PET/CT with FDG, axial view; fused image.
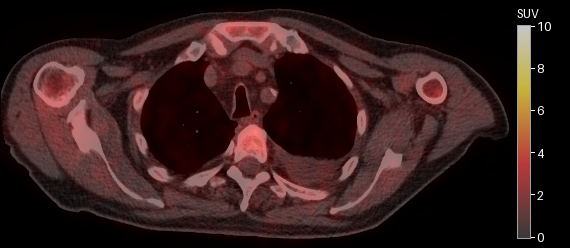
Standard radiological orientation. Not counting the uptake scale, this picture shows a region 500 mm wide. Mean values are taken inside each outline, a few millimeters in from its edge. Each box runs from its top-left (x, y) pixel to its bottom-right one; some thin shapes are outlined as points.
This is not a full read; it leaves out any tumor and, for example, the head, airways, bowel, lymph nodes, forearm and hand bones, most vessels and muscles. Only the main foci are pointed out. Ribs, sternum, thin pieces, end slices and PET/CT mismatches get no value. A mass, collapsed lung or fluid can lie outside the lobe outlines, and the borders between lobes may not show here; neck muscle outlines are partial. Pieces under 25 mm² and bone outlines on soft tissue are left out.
Chest.
Left upper lobe (263, 54) to (356, 159): SUVmean 0.6. The right upper lobe is at (141, 62) to (236, 172), SUVmean 0.7. The left deep back muscles are at (252, 187) to (282, 212), SUVmean 1.0. The right deep back muscles are at (208, 182) to (240, 207), SUVmean 0.9. Left clavicle: (271, 42) to (276, 49). The right clavicle is at (212, 39) to (225, 53). The left humerus is at (416, 72) to (446, 103), SUVmean 2.1. Right humerus (34, 62) to (83, 107): SUVmean 2.0. Left scapula outline (388, 148) (401, 155) (399, 165) (384, 170) (358, 203) (332, 212) (332, 208) (343, 206) (362, 195) (373, 181): SUVmean 1.3. The right scapula is at outline (82, 100) (85, 101) (85, 121) (94, 131) (112, 172) (128, 189) (137, 195) (159, 200) (161, 206) (126, 193) (98, 155) (82, 152) (67, 120) (72, 108), SUVmean 1.7. Sternum at (214, 22) to (276, 41). Vertebrae (parts of three levels), (241, 125) to (260, 133) and (234, 131) to (266, 162) and outline (230, 168) (238, 171) (244, 179) (252, 180) (268, 176) (251, 191) (244, 210) (241, 209) (244, 193) (238, 181) (229, 175) (227, 171) and (258, 173) to (267, 176) and (211, 178) to (223, 185) and (271, 185) to (284, 196), SUVmean 3.0. The right ribs are at (176, 42) to (202, 64) and (134, 92) to (147, 110) and (137, 134) to (146, 153) and (226, 142) to (232, 153) and (189, 165) to (220, 184) and (150, 168) to (171, 180). Left ribs at (289, 31) to (307, 53) and (335, 67) to (350, 87) and (356, 111) to (365, 133) and (339, 157) to (356, 178) and outline (273, 171) (294, 185) (322, 191) (324, 194) (320, 198) (307, 198) (293, 194) (277, 180).